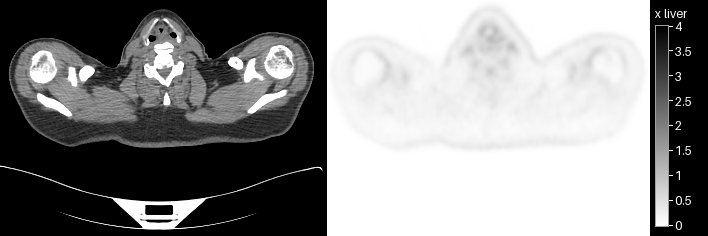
FDG PET/CT, axial slice; left: CT; right: PET, darker meaning more uptake.
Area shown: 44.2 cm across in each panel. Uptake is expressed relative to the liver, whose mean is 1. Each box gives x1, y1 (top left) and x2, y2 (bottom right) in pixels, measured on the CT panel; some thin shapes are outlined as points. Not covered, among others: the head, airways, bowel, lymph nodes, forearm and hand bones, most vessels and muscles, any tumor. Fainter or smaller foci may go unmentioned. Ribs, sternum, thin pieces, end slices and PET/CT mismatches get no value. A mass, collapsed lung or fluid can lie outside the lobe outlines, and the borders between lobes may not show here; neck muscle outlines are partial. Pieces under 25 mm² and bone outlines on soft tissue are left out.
Middle of the neck.
Left paraspinal muscles (part), x1=171 y1=79 x2=187 y2=103, about 0.2 x liver. Right paraspinal muscles (part), x1=139 y1=81 x2=159 y2=102, about 0.3 x liver. Left clavicle: x1=229 y1=57 x2=243 y2=69. Right clavicle x1=78 y1=65 x2=93 y2=80: about 0.2 x liver. Left humerus, x1=264 y1=45 x2=293 y2=79, about 0.2 x liver. Right humerus x1=29 y1=50 x2=57 y2=84: about 0.1 x liver. Left scapula x1=243 y1=58 x2=265 y2=82 and outline 282,90 285,90 284,94 272,99 254,111 248,112 262,95: about 0.4 x liver. The right scapula is at outline 38,93 61,103 70,115 44,104 38,98 and x1=60 y1=66 x2=78 y2=86, about 0.3 x liver. The cervical vertebrae (parts of three levels) are at x1=155 y1=49 x2=171 y2=63 and x1=144 y1=61 x2=183 y2=85 and x1=167 y1=61 x2=173 y2=66 and x1=164 y1=94 x2=170 y2=104, about 0.4 x liver.